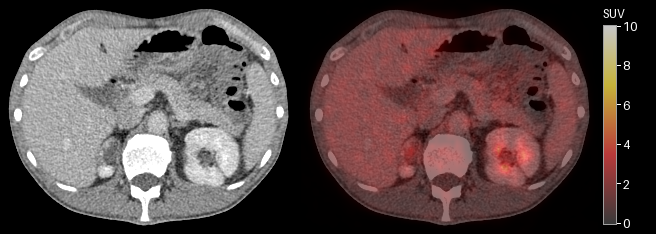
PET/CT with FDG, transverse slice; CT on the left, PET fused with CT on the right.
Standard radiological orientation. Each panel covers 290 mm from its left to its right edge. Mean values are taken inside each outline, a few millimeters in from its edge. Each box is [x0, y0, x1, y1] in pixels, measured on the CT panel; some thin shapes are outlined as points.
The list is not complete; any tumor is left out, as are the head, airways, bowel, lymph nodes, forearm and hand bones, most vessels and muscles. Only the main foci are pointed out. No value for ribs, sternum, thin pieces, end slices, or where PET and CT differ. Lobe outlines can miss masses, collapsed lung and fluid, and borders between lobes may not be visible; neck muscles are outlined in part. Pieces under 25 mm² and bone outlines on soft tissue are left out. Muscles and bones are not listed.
The slice passes through the abdomen.
Left adrenal gland: [173, 121, 186, 127]. Gallbladder: [79, 87, 104, 103]. The left kidney is at [184, 128, 238, 186], SUVmean 2.3, above the liver. Right kidney: [100, 167, 112, 175]. Liver [23, 28, 152, 186]: SUVmean 1.8. The pancreas is at outline 147,71 172,77 185,93 223,111 240,130 233,133 210,121 190,118 184,110 173,107 163,90 149,84 137,86 139,74, SUVmean 1.7, similar to the liver. The spleen is at [244, 64, 273, 169], SUVmean 1.6, similar to the liver. Stomach [124, 28, 196, 73]: SUVmean 0.8, below the liver. The aorta is at [148, 111, 167, 133], SUVmean 1.6, similar to the liver. Inferior vena cava [119, 107, 143, 127]: SUVmean 1.4, below the liver. Portal and splenic vein, [128, 85, 155, 104] and [174, 108, 189, 120], SUVmean 1.4, below the liver.
Increased uptake in or close to the left kidney lies at [200, 165, 206, 170]; peak SUV 4.5 in this picture.